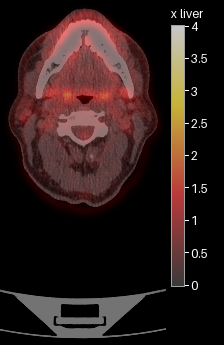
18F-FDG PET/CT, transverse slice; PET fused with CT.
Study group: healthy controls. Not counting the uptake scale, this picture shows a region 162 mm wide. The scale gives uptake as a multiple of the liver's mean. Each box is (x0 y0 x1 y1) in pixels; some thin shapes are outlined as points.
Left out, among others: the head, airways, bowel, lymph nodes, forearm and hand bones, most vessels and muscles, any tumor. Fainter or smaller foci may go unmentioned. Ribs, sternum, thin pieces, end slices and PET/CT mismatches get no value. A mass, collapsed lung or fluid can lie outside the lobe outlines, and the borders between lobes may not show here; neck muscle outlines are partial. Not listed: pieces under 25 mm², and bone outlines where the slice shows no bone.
Level of the upper cervical spine.
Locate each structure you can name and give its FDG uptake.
Cervical vertebra: (58 112 106 145); mean uptake 0.5 times the liver's
Focal uptake at the level of the upper neck, right of the midline, in front of the spine, at (62 90 74 100): peak uptake 2.0 times the liver's mean. Focal uptake at the level of the upper neck, left of the midline, in front of the spine, at (89 91 110 99): peak uptake 1.9 times the liver's mean. Focal uptake at the level of the upper neck, right of the midline, in front of the spine, at (48 90 54 96): peak uptake 1.5 times the liver's mean.